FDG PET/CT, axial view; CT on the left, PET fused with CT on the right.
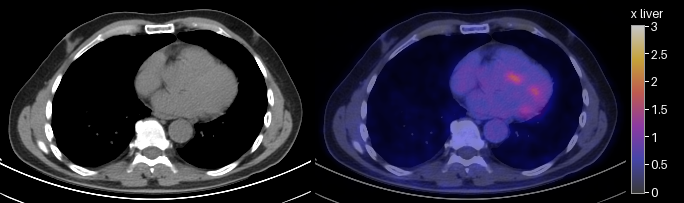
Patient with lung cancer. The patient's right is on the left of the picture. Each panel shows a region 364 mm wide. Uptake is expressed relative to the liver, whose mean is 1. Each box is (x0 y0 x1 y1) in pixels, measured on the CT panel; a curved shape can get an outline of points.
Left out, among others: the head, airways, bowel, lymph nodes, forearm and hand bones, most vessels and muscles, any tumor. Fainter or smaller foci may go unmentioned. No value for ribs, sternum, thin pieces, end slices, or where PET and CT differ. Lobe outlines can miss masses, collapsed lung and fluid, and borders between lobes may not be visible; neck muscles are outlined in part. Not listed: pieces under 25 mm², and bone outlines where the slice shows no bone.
Chest.
Left lower lobe, (178 91 266 167), mean uptake 0.3 times the liver's. Right lower lobe (52 73 149 166): mean uptake 0.3 times the liver's. The right middle lobe is at (66 36 170 97), mean uptake 0.2 times the liver's. Left upper lobe, outline 199,30 215,32 242,45 261,72 265,92 258,90 237,98 240,93 240,79 235,68 202,44 189,42 178,35 181,32, mean uptake 0.2 times the liver's. Right upper lobe at (140 34 174 40). Myocardium: outline 214,64 231,69 236,76 238,88 234,99 224,110 205,116 201,111 212,107 223,98 228,90 228,81 218,71 203,78 196,78 190,72. The left atrium is at (154 91 200 115), mean uptake 0.7 times the liver's. Right atrium, (135 53 161 95), mean uptake 0.8 times the liver's. The left ventricle is at (182 72 227 110), mean uptake 0.8 times the liver's. Right ventricle (178 46 215 70): mean uptake 0.6 times the liver's. Aorta (168 120 193 143) and (164 67 176 81): mean uptake 0.7 times the liver's. Left deep back muscles (156 166 195 182): mean uptake 0.3 times the liver's. Right deep back muscles (109 164 148 182): mean uptake 0.3 times the liver's. Right scapula at (39 142 47 151). Sternum: (145 23 173 33). Vertebra: (135 121 166 149) and outline 137,156 142,156 149,160 154,160 162,156 165,157 175,171 161,162 149,165 140,161 130,168. Right ribs: (74 37 101 58) and (52 76 60 92) and (46 102 51 118) and (45 125 52 140) and (130 142 135 151) and (51 146 61 159) and (70 166 96 175). Left ribs: (218 29 227 35) and (255 58 266 76) and (268 90 272 105) and (264 113 270 127) and (252 136 261 151) and (207 163 235 175).